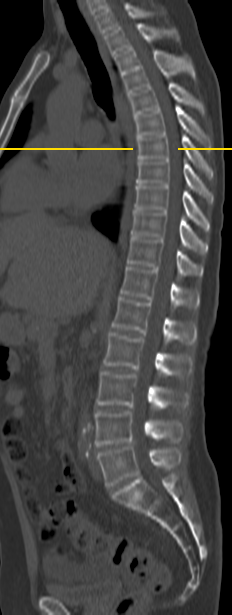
The yellow line on this side view shows where the following axial slice lies.
Level: T7.
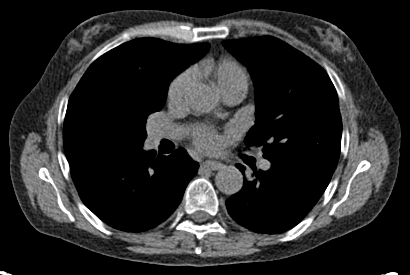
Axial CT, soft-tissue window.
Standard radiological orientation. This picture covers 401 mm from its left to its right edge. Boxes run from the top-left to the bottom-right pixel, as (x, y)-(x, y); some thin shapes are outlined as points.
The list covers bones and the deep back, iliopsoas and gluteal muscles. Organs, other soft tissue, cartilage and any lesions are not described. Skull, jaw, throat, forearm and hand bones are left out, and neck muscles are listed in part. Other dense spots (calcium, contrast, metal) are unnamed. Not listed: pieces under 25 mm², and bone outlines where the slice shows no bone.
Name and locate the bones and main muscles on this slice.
[{"structure": "T7 vertebra", "location": "(186, 179)-(218, 215) and (177, 222)-(224, 236)"}, {"structure": "left 4th rib", "location": "(327, 68)-(344, 98)"}, {"structure": "left 5th rib", "location": "(340, 133)-(349, 156)"}, {"structure": "left 6th rib", "location": "(323, 180)-(336, 204)"}, {"structure": "left 7th rib", "location": "(279, 219)-(312, 241)"}, {"structure": "right 4th rib", "location": "(91, 39)-(121, 61)"}, {"structure": "right 5th rib", "location": "(59, 99)-(67, 124)"}, {"structure": "right 6th rib", "location": "(59, 154)-(68, 179)"}, {"structure": "right 7th rib", "location": "(80, 205)-(110, 233)"}, {"structure": "right 8th rib", "location": "(176, 211)-(182, 221)"}, {"structure": "sternum", "location": "(191, 27)-(227, 40)"}, {"structure": "left scapula", "location": "(330, 160)-(369, 213)"}, {"structure": "right scapula", "location": "(39, 168)-(73, 219)"}, {"structure": "left deep back muscles", "location": "(205, 234)-(242, 253)"}, {"structure": "right deep back muscles", "location": "(159, 231)-(193, 250)"}]